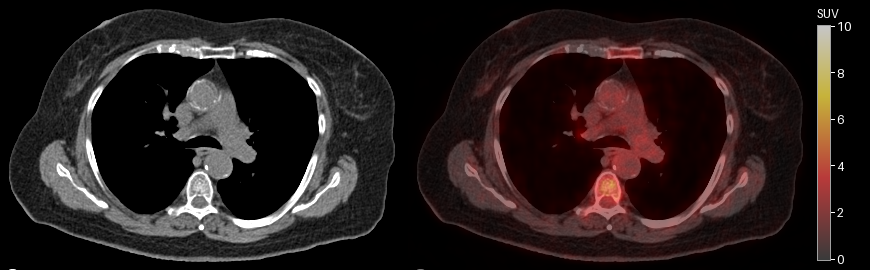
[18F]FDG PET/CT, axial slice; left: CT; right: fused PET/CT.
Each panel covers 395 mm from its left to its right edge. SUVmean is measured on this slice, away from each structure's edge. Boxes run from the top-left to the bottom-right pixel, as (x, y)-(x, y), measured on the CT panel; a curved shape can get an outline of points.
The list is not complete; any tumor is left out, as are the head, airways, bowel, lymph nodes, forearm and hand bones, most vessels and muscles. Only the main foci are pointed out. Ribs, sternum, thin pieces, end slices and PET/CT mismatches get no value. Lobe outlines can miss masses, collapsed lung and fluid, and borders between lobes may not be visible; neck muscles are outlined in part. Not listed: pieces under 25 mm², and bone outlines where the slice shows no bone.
Chest.
On this slice:
- Left lower lobe: (217, 161)-(304, 218); SUVmean about 0.6
- Right lower lobe: (119, 150)-(192, 212); SUVmean about 0.6
- Left upper lobe: (219, 58)-(318, 171); SUVmean about 0.6
- Right upper lobe: (93, 55)-(213, 197); SUVmean about 0.5
- Aorta: (188, 81)-(216, 111) and (205, 150)-(232, 178); SUVmean about 2.1
- Pulmonary artery: outline (224, 92) (232, 95) (236, 126) (255, 152) (250, 161) (230, 154) (213, 126) (185, 131) (194, 121) (203, 118); SUVmean about 2.2
- Left deep back muscles: (205, 216)-(233, 234); SUVmean about 1.0
- Right deep back muscles: (164, 215)-(196, 231); SUVmean about 1.2
- Left scapula: (292, 174)-(339, 212)
- Right scapula: (57, 164)-(107, 207)
- Sternum: (198, 47)-(235, 58)
- Vertebra: (170, 172)-(216, 218); SUVmean about 4.3
- Right ribs: (123, 46)-(155, 64) and (88, 87)-(101, 112) and (87, 141)-(102, 186)
- Left ribs: (308, 78)-(320, 95) and (319, 115)-(324, 132) and outline (313, 156) (315, 164) (309, 181) (284, 214) (261, 226) (240, 226) (234, 221) (253, 221) (278, 215) (299, 188)